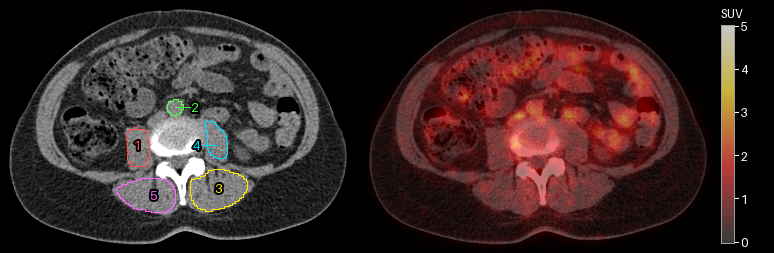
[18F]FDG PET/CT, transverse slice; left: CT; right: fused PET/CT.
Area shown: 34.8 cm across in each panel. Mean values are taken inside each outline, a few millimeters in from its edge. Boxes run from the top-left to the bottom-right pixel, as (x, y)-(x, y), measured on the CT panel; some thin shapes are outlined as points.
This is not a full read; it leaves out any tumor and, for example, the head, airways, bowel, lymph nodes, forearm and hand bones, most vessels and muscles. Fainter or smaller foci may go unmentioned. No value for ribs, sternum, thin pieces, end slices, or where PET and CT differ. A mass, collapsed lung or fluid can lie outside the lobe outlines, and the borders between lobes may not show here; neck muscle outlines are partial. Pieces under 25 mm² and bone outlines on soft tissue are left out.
Abdomen.
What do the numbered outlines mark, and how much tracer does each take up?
1: right psoas muscle, mean SUV 0.9
2: aorta
3: left paraspinal muscles, mean SUV 0.8
4: left psoas muscle, mean SUV 0.9
5: right paraspinal muscles, mean SUV 0.9
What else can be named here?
Left kidney: (237, 150)-(246, 157)
Vertebrae (parts of two levels): (151, 135)-(193, 155) and (190, 158)-(204, 172) and (156, 162)-(167, 175) and outline (188, 164) (195, 164) (199, 172) (198, 175) (187, 176) (184, 182) (186, 190) (184, 203) (180, 203) (179, 187) (176, 182) (169, 175) (162, 177) (160, 172) (164, 167) (169, 167) (177, 176) (181, 176)